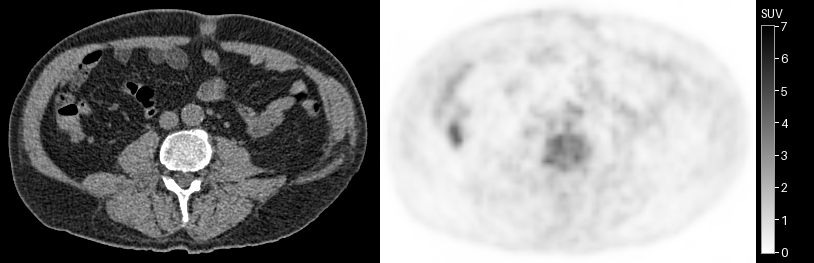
18F-FDG PET/CT, axial view; CT on the left, PET in inverted gray scale on the right.
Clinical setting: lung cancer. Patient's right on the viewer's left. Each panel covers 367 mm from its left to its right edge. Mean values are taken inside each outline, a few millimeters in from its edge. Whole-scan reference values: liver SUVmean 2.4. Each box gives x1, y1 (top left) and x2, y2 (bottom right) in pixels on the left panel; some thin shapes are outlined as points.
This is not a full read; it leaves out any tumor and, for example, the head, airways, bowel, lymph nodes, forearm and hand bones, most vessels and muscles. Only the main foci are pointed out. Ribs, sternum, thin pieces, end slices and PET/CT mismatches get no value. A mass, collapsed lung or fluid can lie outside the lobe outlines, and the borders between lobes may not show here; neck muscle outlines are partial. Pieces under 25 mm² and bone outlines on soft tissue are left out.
The slice passes through the abdomen.
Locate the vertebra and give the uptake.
At x1=160 y1=130 x2=212 y2=171 and outline 165,180 172,180 183,190 187,190 193,183 199,183 199,189 194,189 185,201 185,212 187,213 185,222 179,197 175,191 166,186; SUVmean 3.0.
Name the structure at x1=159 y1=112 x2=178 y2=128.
Inferior vena cava, SUVmean 1.6, below the liver.
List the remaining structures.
Left psoas: x1=217 y1=138 x2=250 y2=179; SUVmean 0.8
Aorta: x1=180 y1=104 x2=204 y2=125; SUVmean 1.9, below the liver
Right psoas: x1=120 y1=132 x2=158 y2=172; SUVmean 0.9
Left deep back muscles: x1=191 y1=189 x2=248 y2=236; SUVmean 0.8
Right deep back muscles: x1=109 y1=187 x2=179 y2=234; SUVmean 0.7